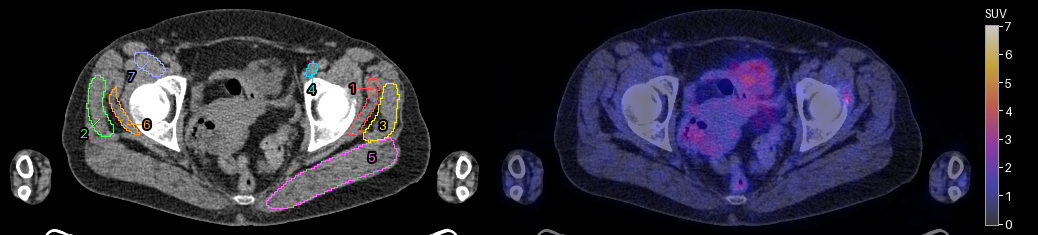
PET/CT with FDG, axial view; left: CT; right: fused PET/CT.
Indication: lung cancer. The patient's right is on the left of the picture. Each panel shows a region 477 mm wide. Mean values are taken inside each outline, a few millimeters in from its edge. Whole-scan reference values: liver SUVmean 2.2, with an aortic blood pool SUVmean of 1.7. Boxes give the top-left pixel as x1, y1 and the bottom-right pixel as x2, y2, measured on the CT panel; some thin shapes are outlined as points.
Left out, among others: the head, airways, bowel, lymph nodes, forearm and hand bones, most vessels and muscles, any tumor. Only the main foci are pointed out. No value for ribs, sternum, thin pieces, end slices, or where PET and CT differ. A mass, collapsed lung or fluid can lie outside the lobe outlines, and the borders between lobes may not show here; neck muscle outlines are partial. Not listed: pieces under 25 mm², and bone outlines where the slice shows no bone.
Pelvis.
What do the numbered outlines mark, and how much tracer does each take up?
1: left gluteus minimus, SUVmean 0.9
2: right gluteus medius, SUVmean 0.8
3: left gluteus medius, SUVmean 0.8
4: left external iliac or femoral vein
5: left gluteus maximus, SUVmean 0.7
6: right gluteus minimus
7: right iliopsoas, SUVmean 0.8
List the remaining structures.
Left external iliac or femoral artery: x1=318 y1=58 x2=327 y2=68
Right external iliac or femoral artery: x1=161 y1=54 x2=170 y2=62
Right external iliac or femoral vein: x1=171 y1=60 x2=180 y2=71
Right gluteus maximus: outline 94,137 184,171 219,195 219,207 201,207 148,183 95,170 88,159 89,144; SUVmean 0.7
Left iliopsoas: x1=321 y1=55 x2=362 y2=82; SUVmean 0.9
Left ilium and acetabulum: x1=303 y1=78 x2=353 y2=151; SUVmean 0.8
Right hip bone around the acetabulum: x1=138 y1=75 x2=187 y2=150; SUVmean 0.7
Coccyx or lowest sacrum: x1=234 y1=195 x2=253 y2=204
Left femur: x1=317 y1=93 x2=347 y2=120; SUVmean 0.5
Right femur: x1=129 y1=83 x2=169 y2=123; SUVmean 0.5